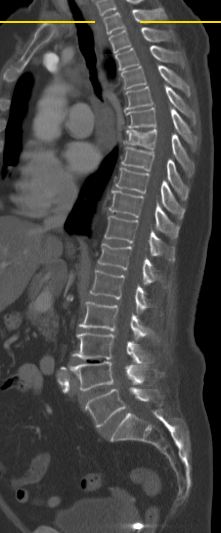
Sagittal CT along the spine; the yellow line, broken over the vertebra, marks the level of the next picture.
Level: T1.
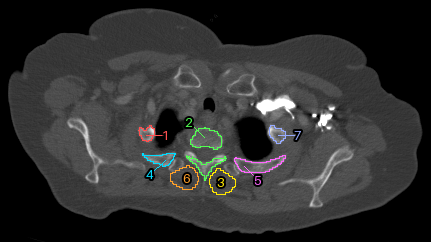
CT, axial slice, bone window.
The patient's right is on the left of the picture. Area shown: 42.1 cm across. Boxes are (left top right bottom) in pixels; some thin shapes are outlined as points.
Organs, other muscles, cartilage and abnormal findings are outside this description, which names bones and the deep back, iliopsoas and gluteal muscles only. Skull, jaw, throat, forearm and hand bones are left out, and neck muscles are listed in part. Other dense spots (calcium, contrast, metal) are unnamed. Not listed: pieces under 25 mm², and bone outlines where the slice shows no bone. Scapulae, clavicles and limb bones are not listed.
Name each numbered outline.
1: right 1st rib
2: T1 vertebra
3: left deep back muscles
4: right 2nd rib
5: left 2nd rib
6: right deep back muscles
7: left 1st rib
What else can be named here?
Part of T2: (169 158 183 171) and (224 162 238 175) and (186 152 195 157)